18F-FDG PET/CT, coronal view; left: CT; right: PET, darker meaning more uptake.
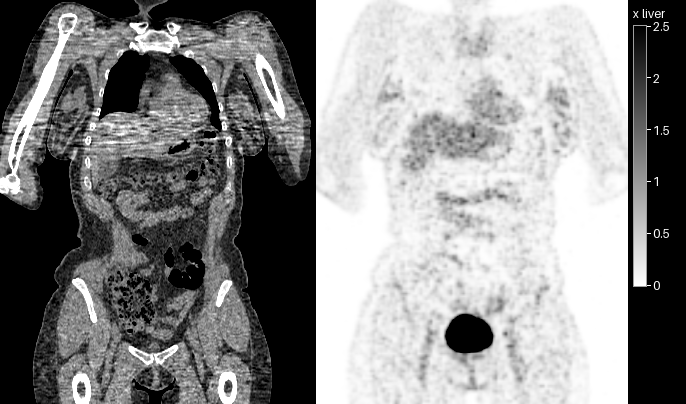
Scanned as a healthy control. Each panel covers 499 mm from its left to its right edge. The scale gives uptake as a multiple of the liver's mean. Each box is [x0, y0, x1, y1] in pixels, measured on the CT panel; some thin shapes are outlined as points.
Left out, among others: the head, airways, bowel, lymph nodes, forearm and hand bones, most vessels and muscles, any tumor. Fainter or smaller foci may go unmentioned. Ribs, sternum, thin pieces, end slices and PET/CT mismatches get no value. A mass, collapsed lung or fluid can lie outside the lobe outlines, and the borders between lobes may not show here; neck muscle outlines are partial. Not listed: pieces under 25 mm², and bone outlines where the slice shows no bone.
The plane lies in the front part of the trunk.
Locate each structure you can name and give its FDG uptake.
Anatomy and uptake:
- Urinary bladder: [147, 345, 158, 350]
- Gallbladder: [98, 162, 118, 179]; mean uptake 0.5 times the liver's
- Liver: [90, 113, 193, 188]; here 1.0 times the whole liver's mean
- Right middle lobe: [99, 79, 140, 118]; mean uptake 0.2 times the liver's
- Left upper lobe: outline 179,56 193,60 203,70 210,83 218,107 220,129 211,123 210,104 170,62 171,57; mean uptake 0.1 times the liver's
- Right upper lobe: [108, 53, 148, 80]; mean uptake 0.2 times the liver's
- Stomach: [156, 136, 195, 161]; mean uptake 0.5 times the liver's
- Myocardium: [181, 94, 208, 120]
- Left ventricle: [188, 100, 204, 118]; mean uptake 0.7 times the liver's
- Right ventricle: [149, 75, 192, 125]; mean uptake 0.8 times the liver's
- Left external iliac or femoral artery: [191, 326, 198, 346]
- Right external iliac or femoral artery: [112, 323, 116, 333]
- Left external iliac or femoral vein: [188, 331, 196, 349]
- Right external iliac or femoral vein: [112, 331, 120, 346]
- Left gluteus medius: [224, 299, 246, 333]; mean uptake 0.2 times the liver's
- Right gluteus medius: [57, 296, 76, 344]; mean uptake 0.2 times the liver's
- Left gluteus minimus: [222, 294, 231, 309] and [225, 331, 228, 336]
- Right gluteus minimus: [75, 290, 87, 325]; mean uptake 0.3 times the liver's
- Left iliopsoas: [196, 290, 217, 366]; mean uptake 0.3 times the liver's
- Right iliopsoas: [89, 296, 111, 366]; mean uptake 0.3 times the liver's
- Left pubic bone: [155, 345, 177, 363]; mean uptake 0.8 times the liver's
- Left ilium: [216, 280, 231, 306]; mean uptake 0.6 times the liver's
- Right ilium: outline 77,277 83,281 88,291 93,312 95,313 95,322 90,318 82,293 72,283 72,280; mean uptake 0.6 times the liver's
- Right pubic bone: [129, 345, 153, 365]; mean uptake 1.0 times the liver's
- Left clavicle: [167, 23, 178, 34]
- Right clavicle: [130, 23, 146, 33]
- Left femur: [218, 370, 235, 403]; mean uptake 0.2 times the liver's
- Right femur: [72, 372, 90, 403]; mean uptake 0.2 times the liver's
- Left humerus: outline 257,53 267,61 273,73 284,111 282,119 275,112 258,75 255,63; mean uptake 0.3 times the liver's
- Right humerus: outline 63,13 73,13 76,16 76,21 62,47 53,77 23,143 15,170 18,185 9,188 5,183 5,176 11,172 8,160 10,145 19,121 34,96 44,67 54,52 59,36 58,20; mean uptake 0.3 times the liver's
- Sternum: [140, 29, 173, 52]
- Right ribs: [129, 42, 132, 47] and [117, 50, 121, 56] and [105, 70, 109, 78] and [99, 88, 103, 96] and [96, 108, 99, 115] and [90, 123, 95, 129] and [85, 138, 90, 144] and [85, 158, 89, 167] and [84, 177, 90, 188]
- Left ribs: [185, 51, 192, 56] and [202, 66, 206, 74] and [212, 82, 215, 91] and [218, 102, 221, 110] and [221, 121, 226, 129] and [225, 138, 231, 145] and [227, 157, 231, 167] and [226, 183, 229, 189]
On PET there is increased uptake at [129, 315, 176, 352], in or next to the urinary bladder (peak above 2.5 times the liver's mean, the top of the scale). The bladder's uptake reaches beyond its CT outline.